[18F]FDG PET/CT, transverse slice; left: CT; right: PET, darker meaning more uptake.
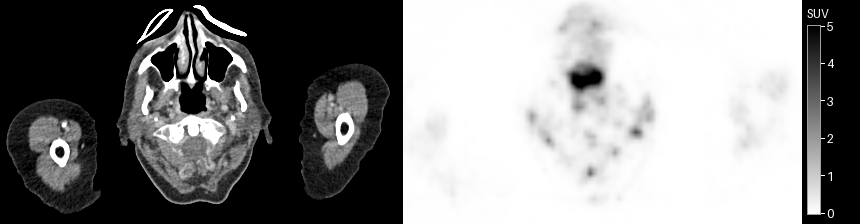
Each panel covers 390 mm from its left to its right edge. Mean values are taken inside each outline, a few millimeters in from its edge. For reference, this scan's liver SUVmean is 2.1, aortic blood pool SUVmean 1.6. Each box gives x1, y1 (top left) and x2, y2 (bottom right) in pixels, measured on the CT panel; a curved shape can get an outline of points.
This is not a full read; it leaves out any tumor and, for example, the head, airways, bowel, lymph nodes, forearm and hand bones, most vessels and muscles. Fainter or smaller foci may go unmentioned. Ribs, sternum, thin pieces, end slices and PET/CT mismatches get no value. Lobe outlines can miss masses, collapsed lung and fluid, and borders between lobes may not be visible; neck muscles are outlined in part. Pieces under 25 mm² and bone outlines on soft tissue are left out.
Level of the upper cervical spine.
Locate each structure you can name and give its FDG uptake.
[{"structure": "left humerus", "location": "x1=336 y1=112 x2=353 y2=145", "uptake": "SUVmean 0.4"}, {"structure": "right humerus", "location": "x1=50 y1=139 x2=69 y2=166", "uptake": "SUVmean 0.0"}, {"structure": "cervical vertebrae (parts of two levels)", "location": "x1=155 y1=116 x2=223 y2=141 and x1=189 y1=123 x2=197 y2=135", "uptake": "SUVmean 0.4"}]
Focal uptake at the level of the upper neck, near the midline, in front of the spine, at x1=166 y1=66 x2=200 y2=91: peak above SUV 5, the top of the scale.